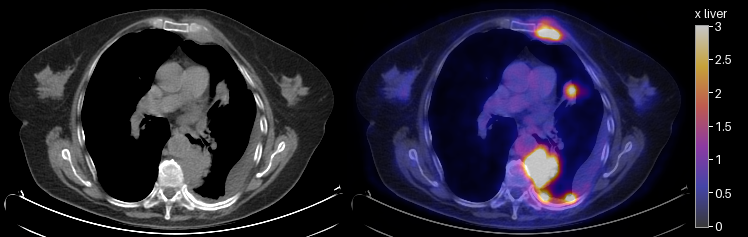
18F-FDG PET/CT, transverse slice; CT on the left, PET fused with CT on the right.
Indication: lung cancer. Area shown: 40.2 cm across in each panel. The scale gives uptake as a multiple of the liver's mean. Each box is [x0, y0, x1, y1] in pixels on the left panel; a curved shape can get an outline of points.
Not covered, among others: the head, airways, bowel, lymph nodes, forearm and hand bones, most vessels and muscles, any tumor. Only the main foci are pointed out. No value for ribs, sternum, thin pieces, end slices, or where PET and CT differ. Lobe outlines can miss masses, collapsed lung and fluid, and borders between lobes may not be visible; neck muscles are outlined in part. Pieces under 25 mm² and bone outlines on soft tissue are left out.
The slice passes through the chest.
The left lower lobe is at [199, 119, 252, 198] and [189, 136, 210, 150], mean uptake 0.4 times the liver's. Right lower lobe [82, 110, 168, 201]: mean uptake 0.2 times the liver's. The right middle lobe is at [82, 79, 147, 114], mean uptake 0.2 times the liver's. Left upper lobe [182, 41, 254, 126]: mean uptake 0.3 times the liver's. Right upper lobe, [90, 29, 181, 89], mean uptake 0.2 times the liver's. The aorta is at [158, 63, 181, 90] and [167, 134, 190, 158], mean uptake 0.8 times the liver's. Pulmonary artery, [144, 67, 207, 113], mean uptake 0.7 times the liver's. Left deep back muscles: [172, 205, 191, 216]. The right deep back muscles are at [150, 204, 162, 213]. The left scapula is at [257, 142, 284, 176]. The right scapula is at [62, 149, 90, 185]. Sternum: [162, 21, 190, 31]. The vertebrae (parts of two levels) are at [159, 160, 182, 186] and [145, 189, 166, 207] and [171, 192, 192, 209] and [165, 201, 173, 219]. Right ribs: [89, 49, 104, 76] and [78, 128, 84, 145] and [86, 156, 96, 179] and outline 157,182 158,190 155,195 140,205 122,206 109,201 110,198 128,203 145,200. The left ribs are at [239, 65, 252, 84] and [255, 95, 263, 108] and [260, 118, 266, 133] and [254, 144, 261, 163] and outline 184,185 196,200 207,204 224,202 238,195 227,206 213,210 202,209 191,204 184,196 182,192.
An area of increased uptake lies in the chest, left of the midline, next to the left lower lobe and a left rib, covering [176, 144, 231, 204]; peak above 3 times the liver's mean, the top of the scale. There is a focus of increased uptake in the chest, left of the midline, next to the left upper lobe and the sternum (peak above 3 times the liver's mean, the top of the scale), at [187, 20, 216, 40]. A focus of increased uptake lies in the chest, left of the midline, next to the left upper lobe, at [218, 83, 232, 98]; peak above 3 times the liver's mean, the top of the scale.